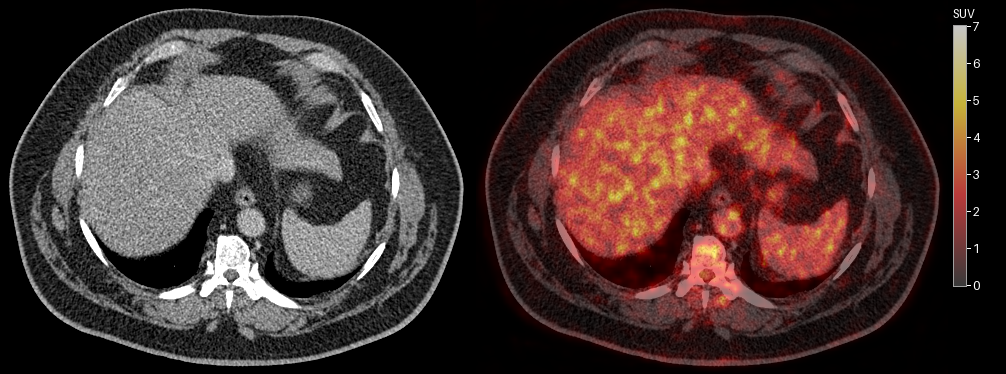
FDG PET/CT, axial view; CT on the left, PET fused with CT on the right.
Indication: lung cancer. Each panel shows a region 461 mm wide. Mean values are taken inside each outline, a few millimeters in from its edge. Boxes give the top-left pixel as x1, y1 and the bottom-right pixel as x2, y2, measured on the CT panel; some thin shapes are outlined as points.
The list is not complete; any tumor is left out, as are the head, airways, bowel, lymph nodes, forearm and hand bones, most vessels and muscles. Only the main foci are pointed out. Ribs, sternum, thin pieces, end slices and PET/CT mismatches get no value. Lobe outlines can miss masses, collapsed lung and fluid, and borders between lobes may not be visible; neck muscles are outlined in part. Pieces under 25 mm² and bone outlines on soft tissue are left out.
Lower chest and upper abdomen.
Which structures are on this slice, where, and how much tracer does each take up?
Outlined structures:
Liver: x1=82 y1=74 x2=339 y2=255; SUVmean about 2.9
Left lower lobe: outline 270,255 275,270 290,281 335,279 355,272 334,289 309,297 293,297 278,291 267,278 266,264
Right lower lobe: outline 206,210 212,214 206,225 197,267 186,280 172,286 147,286 133,280 113,264 101,246 127,259 165,255 186,240 198,216; SUVmean about 0.8, well below the liver
Spleen: x1=283 y1=201 x2=371 y2=275; SUVmean about 2.5, similar to the liver
Stomach: x1=293 y1=187 x2=309 y2=200
Aorta: x1=236 y1=208 x2=266 y2=237; SUVmean about 2.7, similar to the liver
Inferior vena cava: x1=209 y1=155 x2=234 y2=181; SUVmean about 2.7, similar to the liver
Left deep back muscles: x1=233 y1=292 x2=291 y2=329; SUVmean about 1.1
Right deep back muscles: x1=159 y1=290 x2=225 y2=321; SUVmean about 0.9
Vertebrae (parts of two levels): x1=199 y1=236 x2=258 y2=298 and x1=227 y1=290 x2=232 y2=304; SUVmean about 3.2
Right ribs: x1=104 y1=79 x2=125 y2=106 and x1=76 y1=147 x2=81 y2=177 and x1=81 y1=221 x2=106 y2=264 and x1=205 y1=263 x2=212 y2=276 and x1=161 y1=285 x2=194 y2=298
Left ribs: x1=363 y1=97 x2=382 y2=130 and x1=392 y1=168 x2=397 y2=197 and x1=356 y1=244 x2=383 y2=280 and outline 255,264 257,274 266,286 295,306 284,306 262,295 250,276 251,267